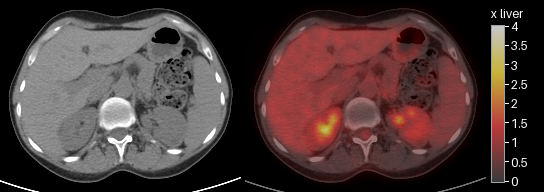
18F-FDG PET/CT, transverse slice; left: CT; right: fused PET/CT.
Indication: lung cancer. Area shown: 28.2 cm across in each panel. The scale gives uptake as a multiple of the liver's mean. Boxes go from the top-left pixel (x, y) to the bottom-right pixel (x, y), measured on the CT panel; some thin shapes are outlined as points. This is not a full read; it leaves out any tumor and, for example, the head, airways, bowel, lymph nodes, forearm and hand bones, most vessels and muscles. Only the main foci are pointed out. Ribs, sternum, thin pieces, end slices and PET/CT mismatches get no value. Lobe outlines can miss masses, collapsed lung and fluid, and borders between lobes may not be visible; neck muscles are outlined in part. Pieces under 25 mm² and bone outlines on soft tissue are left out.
The slice passes through the abdomen.
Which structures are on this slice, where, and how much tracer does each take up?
Anatomy and uptake:
- Left kidney: (154, 107) to (184, 143) and (143, 116) to (148, 124); about 1.3 x liver
- Right kidney: (58, 107) to (94, 145); about 1.7 x liver
- Liver: (22, 27) to (157, 155); mean uptake on this slice 1.0 times the whole liver's mean
- Pancreas: (129, 55) to (155, 93); about 0.7 x liver
- Spleen: (184, 57) to (219, 146); about 0.7 x liver
- Stomach with its contents: (147, 27) to (183, 61); about 0.5 x liver
- Aorta: (113, 79) to (133, 96); about 0.7 x liver
- IVC: (88, 82) to (107, 101); about 0.9 x liver
- Portal or splenic vein: (81, 70) to (100, 82)
- Left paraspinal muscles: (126, 143) to (172, 169); about 0.3 x liver
- Right paraspinal muscles: (72, 147) to (116, 170); about 0.3 x liver
- Vertebrae (parts of two levels): (102, 98) to (127, 108) and (104, 117) to (134, 129) and (108, 136) to (131, 161)
- Right ribs: (28, 56) to (33, 65) and (20, 81) to (24, 90) and (17, 104) to (20, 115) and (29, 139) to (40, 151) and (65, 157) to (77, 161)
- Left ribs: (204, 48) to (211, 59) and (216, 73) to (220, 82) and (221, 93) to (223, 102) and (205, 130) to (214, 140) and (142, 137) to (154, 142) and (167, 150) to (180, 153)
Increased uptake in or close to the left kidney lies at (151, 117) to (156, 123); up to 2.5 x liver. On PET there is increased uptake at (73, 115) to (90, 135), in or next to the right kidney (up to 3.3 x liver).